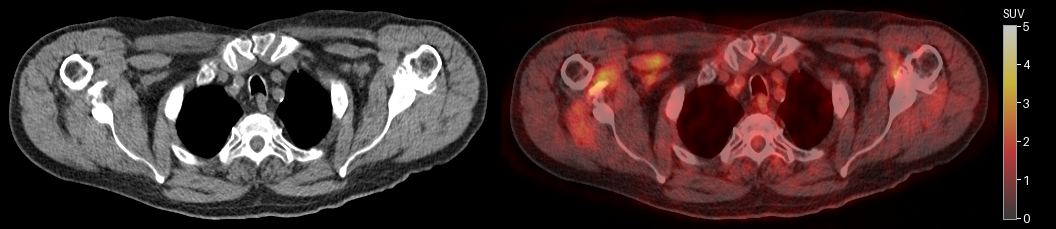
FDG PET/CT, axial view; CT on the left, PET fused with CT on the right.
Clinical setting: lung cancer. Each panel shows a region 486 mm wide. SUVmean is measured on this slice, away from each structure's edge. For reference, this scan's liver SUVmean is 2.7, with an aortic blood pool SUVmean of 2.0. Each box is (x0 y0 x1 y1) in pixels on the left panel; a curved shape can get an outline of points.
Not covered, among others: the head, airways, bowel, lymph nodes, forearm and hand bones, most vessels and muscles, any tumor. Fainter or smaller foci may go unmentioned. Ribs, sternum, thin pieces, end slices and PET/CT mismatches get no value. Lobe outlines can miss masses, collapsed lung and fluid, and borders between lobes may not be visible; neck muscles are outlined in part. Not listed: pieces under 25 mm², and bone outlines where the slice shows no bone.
Level of the thoracic inlet.
Upper lobe of the left lung (279 70 330 146): mean SUV 0.6, well below the liver. Upper lobe of the right lung, (179 87 241 156), mean SUV 0.6, well below the liver. The left paraspinal muscles are at (263 158 291 182), mean SUV 1.2. The right paraspinal muscles are at (219 158 253 185), mean SUV 1.1. The left clavicle is at (271 37 298 60), mean SUV 1.0. Right clavicle, (218 42 237 68), mean SUV 1.0. Left humerus, (395 45 440 93), mean SUV 0.9. The right humerus is at (60 54 93 90), mean SUV 0.7. Left scapula, outline 395,74 415,90 414,99 392,118 385,133 373,146 352,160 343,176 340,169 350,157 370,145 383,131, mean SUV 0.9. The right scapula is at outline 100,81 106,82 101,98 112,112 119,141 133,154 151,162 163,177 162,181 118,145 107,123 96,120 88,90, mean SUV 1.1. Sternum at (233 34 275 58). The vertebrae (parts of two levels) are at (239 114 265 131) and outline 252,132 255,134 248,140 252,151 256,154 261,152 265,138 270,135 271,142 287,152 290,162 269,153 258,163 245,154 226,163 226,155 242,143 243,135. The right ribs are at (197 66 213 85) and (165 87 182 120) and (219 129 239 159) and (172 146 198 163). Left ribs: (333 86 347 117) and outline 277,129 282,138 297,149 302,151 315,149 321,153 311,159 296,159 276,141 274,133.